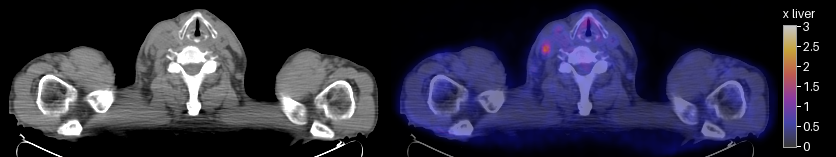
18F-FDG PET/CT, axial slice; CT on the left, PET fused with CT on the right.
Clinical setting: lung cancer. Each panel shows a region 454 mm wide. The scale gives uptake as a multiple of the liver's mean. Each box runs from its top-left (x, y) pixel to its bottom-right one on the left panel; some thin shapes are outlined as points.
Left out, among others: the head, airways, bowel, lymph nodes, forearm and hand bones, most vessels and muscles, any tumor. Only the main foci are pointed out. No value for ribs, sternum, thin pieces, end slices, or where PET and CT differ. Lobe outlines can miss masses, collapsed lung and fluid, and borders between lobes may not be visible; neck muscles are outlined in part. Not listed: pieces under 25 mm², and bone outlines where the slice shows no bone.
Level of the lower cervical spine.
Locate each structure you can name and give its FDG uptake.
On this slice:
- Left paraspinal muscles (part): (201, 88) to (218, 107); about 0.5 x liver
- Right paraspinal muscles (part): (164, 83) to (183, 107); about 0.4 x liver
- Left clavicle: (282, 96) to (305, 122)
- Right clavicle: (84, 91) to (112, 111); about 0.3 x liver
- Left humerus: (318, 80) to (354, 118); about 0.4 x liver
- Right humerus: (37, 75) to (74, 117); about 0.4 x liver
- Left scapula: (312, 117) to (332, 136)
- Right scapula: (58, 119) to (80, 134); about 0.4 x liver
- Cervical vertebrae (parts of two levels): (166, 47) to (217, 63) and outline (210, 61) (215, 62) (216, 66) (214, 70) (206, 70) (202, 75) (196, 94) (200, 107) (192, 115) (187, 107) (190, 92) (182, 72) (168, 68) (171, 63) (175, 63) (188, 76) (195, 76); about 0.6 x liver